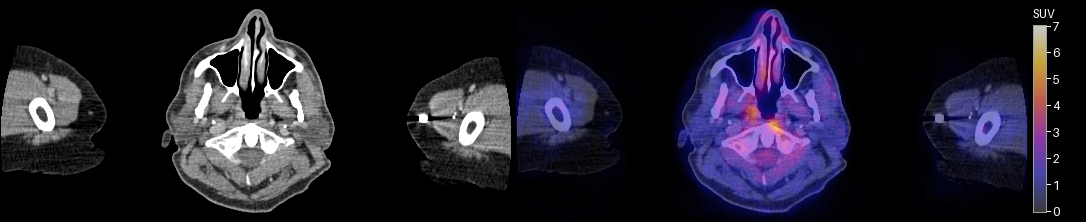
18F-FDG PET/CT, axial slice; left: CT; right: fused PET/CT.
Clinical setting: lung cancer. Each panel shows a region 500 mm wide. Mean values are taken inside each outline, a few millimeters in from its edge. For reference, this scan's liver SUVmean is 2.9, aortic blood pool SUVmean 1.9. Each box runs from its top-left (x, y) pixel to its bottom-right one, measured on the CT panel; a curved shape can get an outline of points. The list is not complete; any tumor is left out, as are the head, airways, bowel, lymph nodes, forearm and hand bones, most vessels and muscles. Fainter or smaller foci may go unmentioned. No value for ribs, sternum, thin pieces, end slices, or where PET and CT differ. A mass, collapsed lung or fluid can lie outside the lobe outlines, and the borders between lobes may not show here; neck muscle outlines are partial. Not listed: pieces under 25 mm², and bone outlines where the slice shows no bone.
Level of the upper cervical spine.
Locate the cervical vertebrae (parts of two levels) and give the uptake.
At (206, 124) to (294, 155) and (244, 133) to (257, 146); SUVmean 2.7.
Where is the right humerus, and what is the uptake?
At (29, 97) to (54, 131); SUVmean 1.4.
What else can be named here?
Left humerus: (459, 110) to (484, 145); SUVmean 1.4
There is a focus of increased uptake at the level of the upper neck, right of the midline, in front of the spine (peak SUV 4.5 in this picture), at (233, 107) to (240, 116).